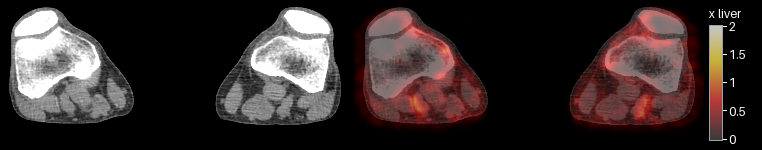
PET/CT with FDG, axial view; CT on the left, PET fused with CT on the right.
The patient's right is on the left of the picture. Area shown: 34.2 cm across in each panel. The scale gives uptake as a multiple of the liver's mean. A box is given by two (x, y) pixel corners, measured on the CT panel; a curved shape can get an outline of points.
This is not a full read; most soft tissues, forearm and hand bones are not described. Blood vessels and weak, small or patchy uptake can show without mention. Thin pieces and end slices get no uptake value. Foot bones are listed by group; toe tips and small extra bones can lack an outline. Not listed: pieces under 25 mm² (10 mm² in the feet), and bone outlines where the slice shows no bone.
Knee region.
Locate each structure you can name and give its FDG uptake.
[{"structure": "left femur", "location": "(251, 35)-(329, 92)", "uptake": "mean uptake 0.2 times the liver's"}, {"structure": "right femur", "location": "(15, 27)-(99, 98)", "uptake": "mean uptake 0.1 times the liver's"}, {"structure": "left patella", "location": "(285, 10)-(328, 33)", "uptake": "mean uptake 0.2 times the liver's"}, {"structure": "right patella", "location": "(15, 11)-(57, 35)", "uptake": "mean uptake 0.2 times the liver's"}]